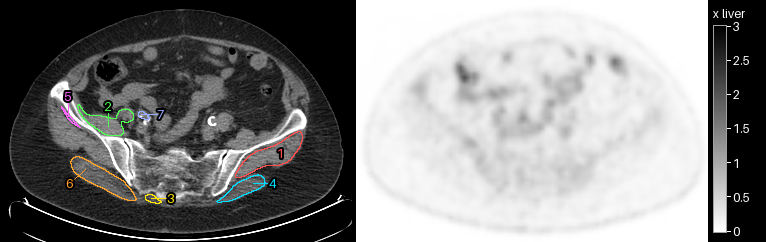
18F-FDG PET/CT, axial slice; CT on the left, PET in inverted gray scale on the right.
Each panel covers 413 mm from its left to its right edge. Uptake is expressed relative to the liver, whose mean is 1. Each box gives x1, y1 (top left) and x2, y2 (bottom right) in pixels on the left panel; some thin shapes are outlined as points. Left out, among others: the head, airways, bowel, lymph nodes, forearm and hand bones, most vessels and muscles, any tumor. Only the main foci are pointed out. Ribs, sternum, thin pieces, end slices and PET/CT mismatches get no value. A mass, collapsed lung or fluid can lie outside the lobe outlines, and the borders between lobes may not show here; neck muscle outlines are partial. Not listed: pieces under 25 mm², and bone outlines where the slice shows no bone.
Pelvis.
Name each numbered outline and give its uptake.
1: left gluteus medius, about 0.2 x liver
2: right iliopsoas muscle, about 0.3 x liver
3: right paraspinal muscles
4: left gluteus maximus, about 0.2 x liver
5: right gluteus minimus
6: right gluteus maximus, about 0.2 x liver
7: right iliac artery
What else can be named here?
Left iliac artery: x1=208 y1=117 x2=215 y2=125
Left iliac vein: x1=202 y1=127 x2=214 y2=140
Right iliac vein: x1=137 y1=123 x2=146 y2=132
Left paraspinal muscles: x1=182 y1=199 x2=190 y2=203
Right gluteus medius: x1=48 y1=108 x2=110 y2=163; about 0.3 x liver
Left iliacus muscle: outline 283,119 279,131 267,139 239,148 230,145 243,130 255,133 267,131; about 0.2 x liver
Left psoas muscle: x1=216 y1=113 x2=233 y2=131; about 0.3 x liver
Left iliac bone: outline 294,110 303,114 304,127 247,153 239,161 226,188 212,195 211,190 227,151 244,150 271,139 284,127; about 0.5 x liver
Right iliac bone: outline 63,81 67,83 78,113 86,122 106,135 125,140 131,163 129,183 115,167 102,140 78,123 64,105 51,96 52,89; about 0.7 x liver
Sacrum: x1=127 y1=140 x2=223 y2=203; about 0.5 x liver